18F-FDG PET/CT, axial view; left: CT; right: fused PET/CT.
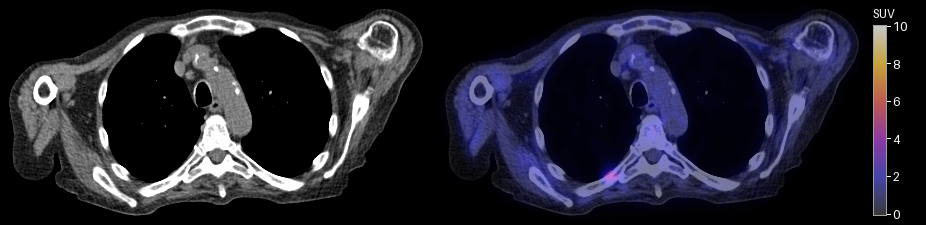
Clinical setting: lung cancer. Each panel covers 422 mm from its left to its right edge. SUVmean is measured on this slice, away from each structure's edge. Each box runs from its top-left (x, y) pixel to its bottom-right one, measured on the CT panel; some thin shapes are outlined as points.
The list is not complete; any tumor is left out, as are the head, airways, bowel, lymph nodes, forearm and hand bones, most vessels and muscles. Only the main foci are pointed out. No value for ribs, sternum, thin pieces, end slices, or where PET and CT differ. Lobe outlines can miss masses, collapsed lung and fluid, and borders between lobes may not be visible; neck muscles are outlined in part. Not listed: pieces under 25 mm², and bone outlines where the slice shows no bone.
The slice passes through the chest.
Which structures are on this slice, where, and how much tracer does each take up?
Anatomy and uptake:
- Lower lobe of the left lung: (242, 125) to (327, 175); mean SUV 0.2
- Upper lobe of the left lung: (222, 30) to (330, 129); mean SUV 0.3
- Upper lobe of the right lung: (103, 36) to (204, 180); mean SUV 0.3
- Aorta: (208, 70) to (251, 135); mean SUV 1.4
- Left paraspinal muscles: (225, 174) to (251, 190); mean SUV 0.8
- Right paraspinal muscles: (186, 174) to (215, 192); mean SUV 0.8
- Left humerus: (360, 21) to (397, 60); mean SUV 1.1
- Right humerus: (33, 76) to (56, 104); mean SUV 1.0
- Left scapula: outline (358, 95) (364, 95) (367, 99) (365, 115) (354, 128) (341, 162) (326, 177) (325, 171) (337, 160) (348, 139) (353, 104)
- Right scapula: outline (97, 167) (104, 171) (120, 193) (134, 200) (134, 205) (131, 206) (95, 180) (93, 173); mean SUV 1.6
- Sternum: (183, 15) to (238, 33)
- Vertebrae (parts of two levels): (199, 119) to (235, 152) and (183, 156) to (251, 181) and (219, 184) to (224, 195); mean SUV 1.8
- Right ribs: (123, 34) to (142, 53) and (99, 82) to (107, 104) and (100, 128) to (108, 149) and outline (197, 145) (202, 155) (178, 183) (150, 195) (140, 192) (142, 188) (170, 178) (193, 155) and (112, 164) to (128, 180)
- Left ribs: (280, 28) to (299, 41) and (322, 67) to (332, 89) and (329, 114) to (336, 135) and outline (235, 145) (263, 170) (301, 184) (293, 189) (283, 189) (269, 183) (233, 155) and (313, 151) to (327, 170)